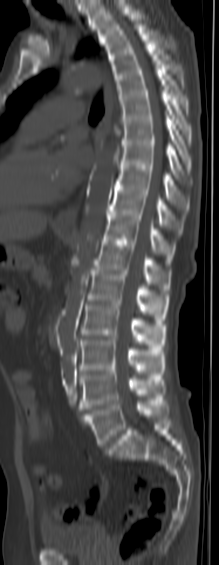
CT, side view through the middle of the spine, bone window.
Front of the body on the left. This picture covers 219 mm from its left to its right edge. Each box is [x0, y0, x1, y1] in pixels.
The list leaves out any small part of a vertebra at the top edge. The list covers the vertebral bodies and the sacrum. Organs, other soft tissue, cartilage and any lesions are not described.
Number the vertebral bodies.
[{"structure": "T1", "location": "[84, 0, 103, 20] (only partly shown)"}, {"structure": "T2", "location": "[96, 18, 116, 39]"}, {"structure": "T3", "location": "[105, 35, 128, 55]"}, {"structure": "T4", "location": "[112, 54, 138, 76]"}, {"structure": "T5", "location": "[117, 75, 145, 95]"}, {"structure": "T6", "location": "[122, 95, 150, 119]"}, {"structure": "T7", "location": "[124, 120, 154, 144]"}, {"structure": "T8", "location": "[123, 145, 152, 164]"}, {"structure": "T9", "location": "[117, 170, 150, 189]"}, {"structure": "T10", "location": "[112, 190, 144, 214]"}, {"structure": "T11", "location": "[105, 215, 138, 244]"}, {"structure": "T12", "location": "[97, 245, 130, 270]"}, {"structure": "L1", "location": "[89, 275, 123, 304]"}, {"structure": "L2", "location": "[84, 305, 117, 334]"}, {"structure": "L3", "location": "[82, 340, 115, 369]"}, {"structure": "L4", "location": "[82, 374, 117, 404]"}, {"structure": "L5", "location": "[90, 405, 125, 441]"}, {"structure": "sacrum and coccyx", "location": "[108, 425, 191, 554]"}]